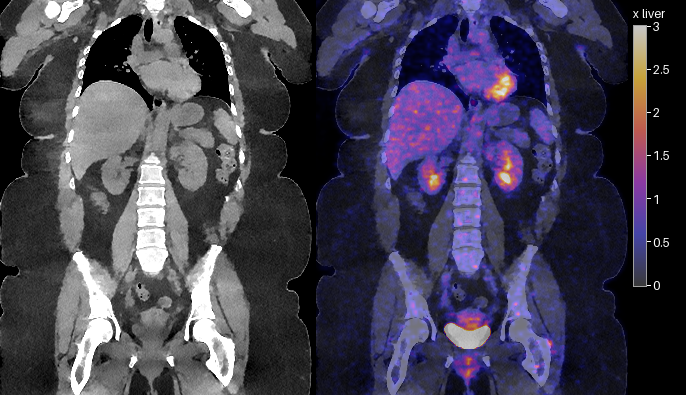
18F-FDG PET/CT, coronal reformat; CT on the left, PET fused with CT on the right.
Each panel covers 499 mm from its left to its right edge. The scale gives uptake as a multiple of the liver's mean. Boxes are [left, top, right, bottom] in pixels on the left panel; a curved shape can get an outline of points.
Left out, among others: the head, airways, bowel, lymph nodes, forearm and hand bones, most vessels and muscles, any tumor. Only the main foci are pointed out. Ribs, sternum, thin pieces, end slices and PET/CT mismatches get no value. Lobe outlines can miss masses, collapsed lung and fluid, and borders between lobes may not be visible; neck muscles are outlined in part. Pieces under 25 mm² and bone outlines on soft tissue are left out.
The plane lies in the middle of the trunk.
Left adrenal gland: [170, 130, 173, 134]. Right adrenal gland at [138, 126, 145, 139]. Urinary bladder, [132, 324, 165, 339], peak above 3 times the liver's mean, the top of the scale. The left kidney is at [170, 141, 207, 189], mean uptake 1.6 times the liver's. Right kidney, [101, 154, 129, 193], mean uptake 1.4 times the liver's. Liver [70, 79, 146, 178]: here 1.0 times the whole liver's mean. The left lower lobe is at [196, 87, 229, 103]. The right lower lobe is at outline 93,72 137,75 139,83 151,96 151,108 147,106 139,91 120,80 109,78 91,80 80,91 83,75 92,74, mean uptake 0.2 times the liver's. Right middle lobe, [83, 59, 134, 74], mean uptake 0.3 times the liver's. The left upper lobe is at [174, 15, 228, 90], mean uptake 0.3 times the liver's. The right upper lobe is at [85, 14, 140, 61], mean uptake 0.3 times the liver's. Pancreas [184, 127, 213, 146]: mean uptake 0.6 times the liver's. The spleen is at [214, 107, 235, 144], mean uptake 0.7 times the liver's. Stomach, [169, 102, 203, 125], mean uptake 0.6 times the liver's. Myocardium [169, 69, 199, 98]: mean uptake 2.1 times the liver's. Left atrium [143, 61, 179, 89]: mean uptake 0.8 times the liver's. Left ventricle: [172, 76, 189, 90]. Aorta, [152, 107, 167, 148] and [154, 29, 173, 40], mean uptake 0.8 times the liver's. The left iliac vein is at [169, 267, 177, 285]. Pulmonary artery [141, 50, 159, 60] and [166, 42, 178, 55]: mean uptake 0.8 times the liver's. The left gluteus medius is at [214, 255, 245, 333], mean uptake 0.2 times the liver's. Right gluteus medius [55, 262, 81, 341]: mean uptake 0.2 times the liver's. Left gluteus minimus outline 211,286 215,289 217,304 228,327 227,333 221,330 218,319 214,315 210,298: mean uptake 0.3 times the liver's. Right gluteus minimus, [74, 284, 89, 333], mean uptake 0.2 times the liver's. Left psoas, [165, 177, 187, 264], mean uptake 0.2 times the liver's. Left iliopsoas: [188, 260, 201, 286]. The right psoas is at [112, 187, 135, 270], mean uptake 0.2 times the liver's. Right iliopsoas, [90, 260, 115, 295], mean uptake 0.2 times the liver's. The left ilium and acetabulum are at outline 213,244 221,246 214,261 209,276 209,285 207,286 210,309 214,318 211,321 200,320 195,325 190,326 188,338 184,339 186,322 192,310 192,291 201,279 205,262 210,253 210,247, mean uptake 0.5 times the liver's. Left inferior pubic (ischiopubic) ramus at [166, 354, 173, 365]. The right ilium and acetabulum are at outline 77,250 81,252 87,261 89,273 94,283 100,287 111,305 112,314 118,325 118,339 115,338 115,330 110,328 103,320 91,320 89,316 91,313 89,289 81,272 77,269 76,261 72,258, mean uptake 0.4 times the liver's. Right inferior pubic (ischiopubic) ramus at [128, 355, 135, 366]. The left femur is at [193, 319, 234, 385], mean uptake 0.4 times the liver's. Right femur, [70, 317, 111, 394], mean uptake 0.3 times the liver's. Right humerus, [44, 0, 59, 16], mean uptake 0.5 times the liver's. The left scapula is at [224, 0, 251, 15], mean uptake 0.5 times the liver's. Right scapula [57, 0, 82, 20]: mean uptake 0.4 times the liver's. Vertebrae (parts of 8 levels), [143, 0, 164, 9] and [151, 9, 158, 13] and [146, 155, 158, 161] and [138, 164, 164, 181] and [136, 186, 165, 204] and [138, 209, 164, 225] and [136, 229, 164, 245] and [135, 250, 167, 270], mean uptake 0.6 times the liver's. Right ribs at [110, 19, 120, 26] and [93, 31, 100, 38] and [83, 46, 89, 54] and [80, 59, 84, 65] and [79, 71, 82, 78] and [76, 87, 81, 96] and [72, 106, 76, 116] and [68, 130, 72, 141] and [65, 154, 69, 161] and [69, 177, 74, 188]. The left ribs are at [188, 16, 199, 24] and [209, 29, 217, 34] and [220, 42, 225, 49] and [224, 54, 229, 61] and [227, 66, 231, 75] and [229, 85, 232, 94] and [230, 105, 235, 114] and [236, 125, 240, 136] and [239, 151, 243, 161] and [235, 180, 240, 190] and [226, 196, 228, 200].
Increased uptake in or close to the urinary bladder lies at [128, 322, 173, 348]; peak above 3 times the liver's mean, the top of the scale. On PET there is increased uptake at [182, 171, 195, 184] and [188, 157, 195, 169], in or next to the left kidney (highest among them: peak above 3 times the liver's mean, the top of the scale). Increased uptake in or close to the right kidney lies at [113, 174, 121, 185]; peak above 3 times the liver's mean, the top of the scale. The bladder's area of uptake on PET is larger than its outline on the CT.